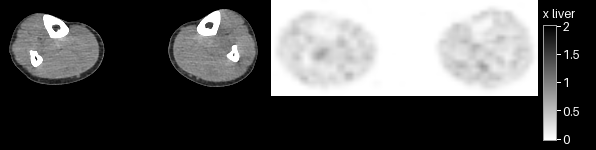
[18F]FDG PET/CT, axial slice; left: CT; right: PET, darker meaning more uptake.
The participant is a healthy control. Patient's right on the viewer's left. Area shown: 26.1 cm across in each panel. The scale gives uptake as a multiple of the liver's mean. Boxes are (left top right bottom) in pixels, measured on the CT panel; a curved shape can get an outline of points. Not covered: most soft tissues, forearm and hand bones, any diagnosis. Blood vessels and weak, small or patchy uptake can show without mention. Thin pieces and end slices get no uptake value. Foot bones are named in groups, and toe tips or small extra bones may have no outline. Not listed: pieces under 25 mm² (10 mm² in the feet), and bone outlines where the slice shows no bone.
The slice passes through the lower legs.
Anatomy and uptake:
- Left fibula: (227 45 239 61)
- Right fibula: (30 50 42 66)
- Left tibia: (197 11 220 36); mean uptake 0.1 times the liver's
- Right tibia: (43 15 68 38); mean uptake 0.1 times the liver's